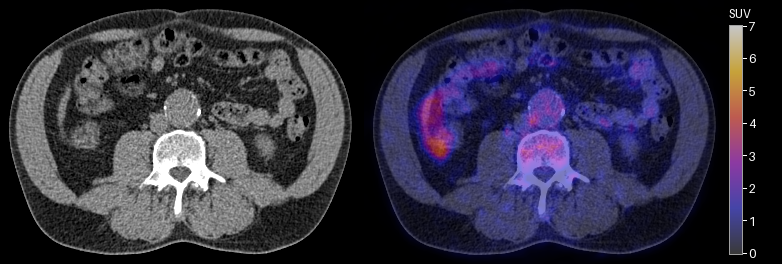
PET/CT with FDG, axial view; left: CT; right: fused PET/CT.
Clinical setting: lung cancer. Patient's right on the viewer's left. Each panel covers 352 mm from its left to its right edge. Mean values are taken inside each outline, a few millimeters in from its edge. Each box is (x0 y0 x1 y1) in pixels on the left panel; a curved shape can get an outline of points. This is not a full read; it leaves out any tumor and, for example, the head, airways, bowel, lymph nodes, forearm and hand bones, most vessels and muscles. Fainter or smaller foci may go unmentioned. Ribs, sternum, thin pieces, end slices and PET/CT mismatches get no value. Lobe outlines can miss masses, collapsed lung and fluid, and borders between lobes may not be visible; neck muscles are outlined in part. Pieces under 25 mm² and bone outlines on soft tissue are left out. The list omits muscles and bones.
Abdominal level.
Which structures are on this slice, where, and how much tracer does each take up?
Anatomy and uptake:
- Left kidney: (256 135 274 153)
- Liver: (58 87 69 123)
- Aorta: (164 91 200 126); SUVmean 2.0
- Inferior vena cava: (150 114 167 131); SUVmean 1.4
There is also increased uptake at (70 142 80 154) (peak SUV 4.6 in this picture), outside the named organs.